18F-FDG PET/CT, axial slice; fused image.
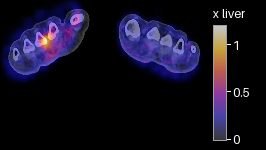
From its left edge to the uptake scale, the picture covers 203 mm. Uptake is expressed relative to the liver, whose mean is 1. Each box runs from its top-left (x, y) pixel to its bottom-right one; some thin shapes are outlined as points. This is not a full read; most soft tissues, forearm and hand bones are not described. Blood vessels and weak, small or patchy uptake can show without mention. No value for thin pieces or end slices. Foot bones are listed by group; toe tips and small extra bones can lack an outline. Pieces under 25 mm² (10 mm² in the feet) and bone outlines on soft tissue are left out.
Ankle or foot level.
Left metatarsal and toe bones: (148, 27) to (172, 50) and (126, 19) to (139, 38) and (174, 38) to (182, 54) and (191, 45) to (195, 52). The right metatarsal and toe bones are at (24, 33) to (46, 54) and (48, 22) to (58, 38) and (70, 13) to (82, 26) and (13, 48) to (19, 60).
Focal uptake at the edge of the right metatarsal bones, at (41, 35) to (50, 45): peak uptake 1.1 times the liver's mean. A blood vessel, other physiologic uptake, inflammation or a lesion can look like this.